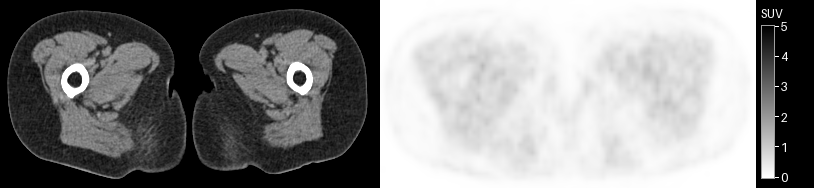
FDG PET/CT, axial view; CT on the left, PET in inverted gray scale on the right.
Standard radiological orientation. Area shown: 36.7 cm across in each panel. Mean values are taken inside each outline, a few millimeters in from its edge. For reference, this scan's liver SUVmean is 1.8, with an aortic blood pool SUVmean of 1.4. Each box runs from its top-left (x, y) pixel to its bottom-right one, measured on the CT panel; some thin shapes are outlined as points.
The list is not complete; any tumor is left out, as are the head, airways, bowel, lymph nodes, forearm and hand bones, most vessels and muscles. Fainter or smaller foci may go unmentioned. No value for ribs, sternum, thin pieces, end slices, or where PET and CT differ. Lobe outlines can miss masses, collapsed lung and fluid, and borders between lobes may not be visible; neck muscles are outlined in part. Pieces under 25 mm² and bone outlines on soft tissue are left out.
Upper thighs.
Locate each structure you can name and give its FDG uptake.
On this slice:
- Left gluteus maximus: (268, 101) to (319, 143); SUVmean about 0.6
- Right gluteus maximus: (60, 107) to (130, 153); SUVmean about 0.7
- Left femur: (287, 62) to (312, 94); SUVmean about 0.7
- Right femur: (61, 63) to (88, 97); SUVmean about 0.5